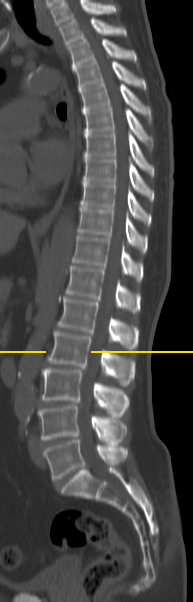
The yellow line on this side view shows where the following axial slice lies.
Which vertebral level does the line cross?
The slice is at L2.
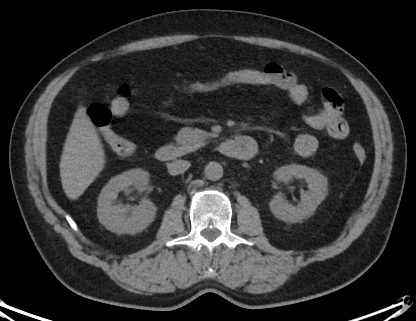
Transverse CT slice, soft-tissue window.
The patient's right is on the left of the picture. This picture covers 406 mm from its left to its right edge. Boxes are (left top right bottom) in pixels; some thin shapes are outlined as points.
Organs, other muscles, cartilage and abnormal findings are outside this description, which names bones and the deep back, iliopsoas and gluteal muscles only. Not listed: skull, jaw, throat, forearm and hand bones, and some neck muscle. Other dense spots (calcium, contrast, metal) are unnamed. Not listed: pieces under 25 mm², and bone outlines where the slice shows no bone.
L2 vertebra: (166 191 251 248). Right 11th rib: (67 217 75 229). Left deep back muscles at (217 247 289 288). Right deep back muscles at (121 248 205 289). Left psoas: (236 196 260 234). Right psoas at (160 198 182 235).